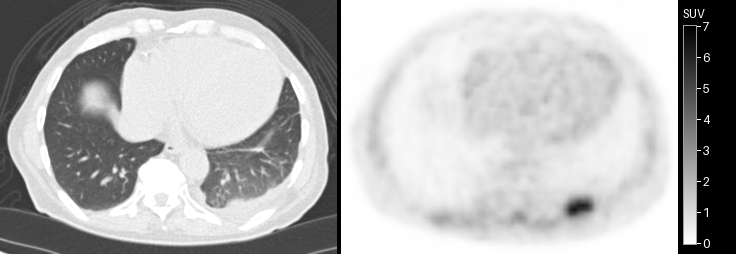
[18F]FDG PET/CT, axial slice (lung window); left: CT; right: PET, darker meaning more uptake.
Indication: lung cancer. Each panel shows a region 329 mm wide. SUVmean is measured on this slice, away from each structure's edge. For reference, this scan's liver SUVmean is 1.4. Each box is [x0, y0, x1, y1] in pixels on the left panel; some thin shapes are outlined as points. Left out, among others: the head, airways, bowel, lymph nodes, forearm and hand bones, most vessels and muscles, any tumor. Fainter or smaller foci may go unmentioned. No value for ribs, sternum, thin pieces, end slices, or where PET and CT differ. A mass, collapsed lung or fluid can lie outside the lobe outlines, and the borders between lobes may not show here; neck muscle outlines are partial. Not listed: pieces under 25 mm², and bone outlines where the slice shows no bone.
Thoracic level.
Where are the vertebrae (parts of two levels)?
At [140, 159, 182, 204] and [146, 204, 174, 218] and [186, 210, 191, 216].
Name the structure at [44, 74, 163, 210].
Lower lobe of the right lung, mean SUV 0.4, well below the liver.
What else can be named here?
Middle lobe of the right lung: [59, 37, 135, 84]; mean SUV 0.3, well below the liver
Lower lobe of the left lung: [201, 107, 300, 206]; mean SUV 0.5, well below the liver
Right atrium: [124, 57, 174, 130]; mean SUV 1.2, similar to the liver
Right ventricle: [155, 37, 249, 98]; mean SUV 1.1, below the liver
Heart muscle: outline 250,50 268,54 279,68 280,90 271,112 252,132 240,138 213,142 195,135 181,113 184,94 218,63; mean SUV 1.3, similar to the liver
Right ribs: [79, 37, 95, 51] and [47, 69, 60, 92] and [38, 108, 45, 130] and [41, 147, 51, 175] and outline 138,184 141,185 143,193 130,210 117,214 111,213 135,194 and [59, 192, 88, 219]
Sternum: [167, 25, 183, 32]
Left ventricle: [190, 59, 271, 132]; mean SUV 1.2, similar to the liver
Left paraspinal muscles: [167, 211, 212, 233]; mean SUV 1.9 away from the focus
Right paraspinal muscles: [116, 210, 159, 229]; mean SUV 1.7
Aorta: [180, 150, 208, 179]; mean SUV 1.0, below the liver
Left ribs: [256, 42, 263, 48] and [290, 76, 303, 102] and [301, 120, 308, 146] and [287, 162, 300, 187] and outline 183,186 186,186 189,197 212,214 217,222 194,215 180,195 and [240, 210, 271, 229]
IVC: [118, 113, 160, 139]; mean SUV 1.0, below the liver
Upper lobe of the left lung: [277, 77, 299, 107]
Focal uptake in the chest, left of the midline, next to the lower lobe of the left lung, at [222, 196, 253, 218]: SUV up to 6.5 here. A focus of increased uptake lies in the left paraspinal muscles, at [174, 213, 183, 220]; SUV up to 3.0 here.